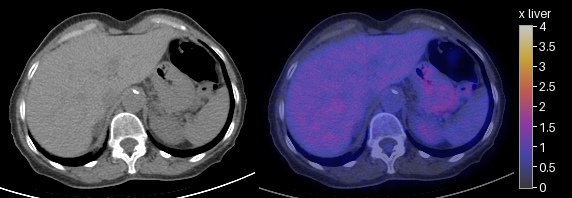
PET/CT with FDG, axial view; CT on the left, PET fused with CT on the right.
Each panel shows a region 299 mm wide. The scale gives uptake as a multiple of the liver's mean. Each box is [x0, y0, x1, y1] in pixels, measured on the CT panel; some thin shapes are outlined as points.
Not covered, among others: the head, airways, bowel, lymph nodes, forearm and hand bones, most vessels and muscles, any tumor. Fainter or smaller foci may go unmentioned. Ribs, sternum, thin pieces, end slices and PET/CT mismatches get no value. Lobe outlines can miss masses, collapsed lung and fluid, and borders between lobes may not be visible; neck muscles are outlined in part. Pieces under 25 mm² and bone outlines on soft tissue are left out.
Lower chest and upper abdomen.
On this slice:
Left kidney: [154, 119, 179, 142]
Liver: [27, 28, 175, 156]; mean uptake on this slice 1.0 times the whole liver's mean
Left lower lobe: outline 219,59 229,78 234,98 234,108 225,133 214,145 197,154 180,156 163,150 157,143 172,150 194,150 213,141 222,131 230,114 231,96
Right lower lobe: outline 104,144 98,156 79,165 59,163 48,158 39,149 60,159 74,159 87,153 97,152
Spleen: [178, 100, 225, 143]; mean uptake 0.8 times the liver's
Stomach: [151, 61, 195, 113]; mean uptake 1.1 times the liver's
Aorta: [122, 91, 144, 110]; mean uptake 0.8 times the liver's
Inferior vena cava: [107, 93, 117, 105]
Left deep back muscles: [136, 155, 184, 173]; mean uptake 0.3 times the liver's
Right deep back muscles: [78, 160, 125, 179]; mean uptake 0.3 times the liver's
Vertebrae (parts of two levels): [110, 113, 146, 153] and outline 137,151 144,151 144,153 135,159 133,163 134,172 132,173 129,171 127,162 117,155 120,153 130,158; mean uptake 0.8 times the liver's
Right ribs: [28, 63, 36, 77] and [20, 102, 24, 118] and [27, 137, 35, 152] and [49, 161, 62, 169] and [86, 162, 95, 166]
Left ribs: [213, 47, 223, 59] and [233, 86, 238, 101] and [225, 122, 233, 137] and [160, 151, 169, 156] and [191, 153, 204, 161]